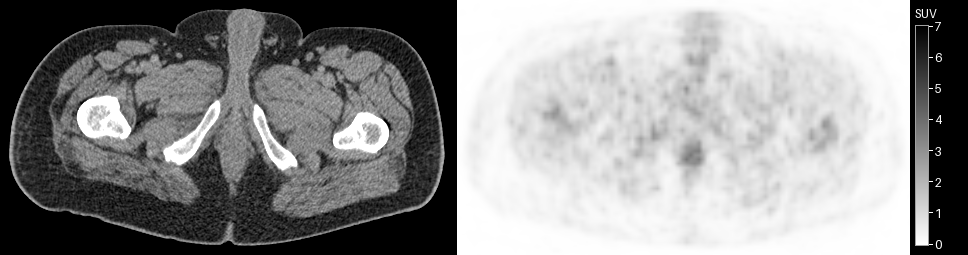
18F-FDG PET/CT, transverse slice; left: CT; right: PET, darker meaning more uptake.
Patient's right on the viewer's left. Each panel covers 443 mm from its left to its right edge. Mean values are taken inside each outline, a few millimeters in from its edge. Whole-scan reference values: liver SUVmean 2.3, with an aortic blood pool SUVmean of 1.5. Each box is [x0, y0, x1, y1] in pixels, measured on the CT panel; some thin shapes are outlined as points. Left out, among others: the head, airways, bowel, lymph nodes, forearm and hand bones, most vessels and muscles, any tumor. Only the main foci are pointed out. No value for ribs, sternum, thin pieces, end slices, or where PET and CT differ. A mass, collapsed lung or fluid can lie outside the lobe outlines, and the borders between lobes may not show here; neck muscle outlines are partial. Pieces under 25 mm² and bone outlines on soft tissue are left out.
The slice passes through the pelvis.
| Structure | Location | Uptake |
|---|---|---|
| left gluteus maximus | [277, 162, 396, 213] | SUVmean about 0.7 |
| right gluteus maximus | [63, 140, 195, 201] | SUVmean about 0.8 |
| right iliopsoas | [117, 86, 127, 99] | - |
| left inferior pubic (ischiopubic) ramus and ischium | outline 254,105 261,108 270,135 292,154 296,166 280,169 271,160 254,124 | SUVmean about 1.3 |
| right inferior pubic (ischiopubic) ramus and ischium | outline 216,101 219,102 218,116 205,131 192,157 179,164 166,160 165,148 192,133 | SUVmean about 1.7 |
| left femur | [333, 112, 388, 152] | SUVmean about 1.6 |
| right femur | [77, 95, 130, 138] | SUVmean about 1.6 |